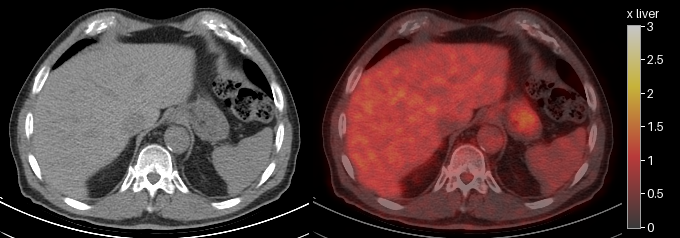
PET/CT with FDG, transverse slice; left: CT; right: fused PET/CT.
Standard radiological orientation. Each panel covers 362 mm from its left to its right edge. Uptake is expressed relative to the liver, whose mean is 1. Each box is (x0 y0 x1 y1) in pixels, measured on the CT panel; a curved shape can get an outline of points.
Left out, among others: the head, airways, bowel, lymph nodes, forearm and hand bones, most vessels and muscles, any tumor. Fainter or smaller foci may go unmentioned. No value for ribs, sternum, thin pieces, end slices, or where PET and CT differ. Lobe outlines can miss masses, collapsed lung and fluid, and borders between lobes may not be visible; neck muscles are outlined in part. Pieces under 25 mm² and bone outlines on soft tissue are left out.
Lower chest and upper abdomen.
Liver, (34 44 192 198), mean uptake on this slice 1.0 times the whole liver's mean. The right middle lobe is at outline 84,39 90,40 90,42 78,48 56,65 57,61 74,44. Left upper lobe at outline 246,61 251,61 260,70 268,83 271,97 262,88 261,82 257,80 254,82 249,77. Spleen (212 128 271 192): mean uptake 0.6 times the liver's. The stomach is at (183 98 228 141), mean uptake 1.0 times the liver's. Aorta (164 126 189 153): mean uptake 0.7 times the liver's. Inferior vena cava, (128 116 146 134), mean uptake 0.6 times the liver's. Left deep back muscles (156 194 207 218): mean uptake 0.3 times the liver's. The right deep back muscles are at (101 192 146 216), mean uptake 0.3 times the liver's. Vertebra, (133 145 173 195), mean uptake 0.5 times the liver's. The right ribs are at (33 68 47 92) and (26 114 32 136) and (29 156 40 178) and (121 168 135 190) and (65 199 89 208). Left ribs: (271 85 282 109) and (276 126 283 149) and (259 164 274 184) and (172 171 187 192) and (212 199 239 208).